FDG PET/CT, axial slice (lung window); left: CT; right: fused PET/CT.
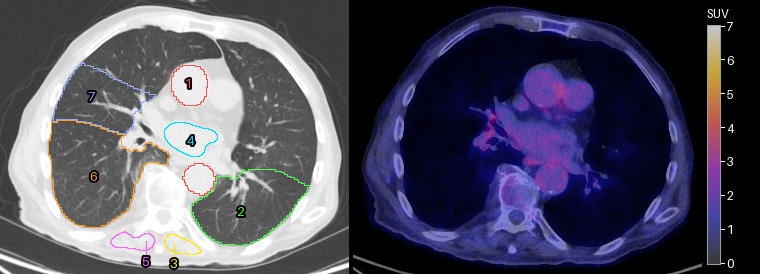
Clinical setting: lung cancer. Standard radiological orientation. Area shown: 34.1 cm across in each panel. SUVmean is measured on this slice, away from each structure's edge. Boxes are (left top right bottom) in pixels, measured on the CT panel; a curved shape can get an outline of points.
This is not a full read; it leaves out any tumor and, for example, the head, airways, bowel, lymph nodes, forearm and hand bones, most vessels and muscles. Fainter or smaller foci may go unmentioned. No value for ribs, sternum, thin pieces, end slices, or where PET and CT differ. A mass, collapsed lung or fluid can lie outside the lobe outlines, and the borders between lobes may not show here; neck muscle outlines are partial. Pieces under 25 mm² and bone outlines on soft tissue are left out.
Thoracic level.
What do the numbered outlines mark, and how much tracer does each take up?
1: aorta, mean SUV 2.1
2: lower lobe of the left lung, mean SUV 0.6
3: left paraspinal muscles, mean SUV 0.9
4: left atrium, mean SUV 2.0
5: right paraspinal muscles, mean SUV 1.1
6: lower lobe of the right lung, mean SUV 0.5
7: middle lobe of the right lung, mean SUV 0.5
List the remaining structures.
Upper lobe of the left lung: (218 39 317 184); mean SUV 0.4
Upper lobe of the right lung: (84 25 221 95); mean SUV 0.3
Pulmonary artery: (210 78 239 110); mean SUV 2.0
Left scapula: (302 208 324 222)
Sternum: (182 17 220 35)
Vertebrae (parts of two levels): (133 174 181 236) and (156 244 162 252); mean SUV 1.7
Right ribs: (84 29 116 56) and (50 86 60 106) and (41 120 49 141) and (41 155 50 178) and (46 193 59 217) and (72 232 104 240)
Left ribs: (283 62 308 96) and (316 123 324 143) and (313 163 322 183) and (290 199 306 221) and outline 183,208 213,248 205,247 192,237 187,225 180,218 and (241 239 268 254)